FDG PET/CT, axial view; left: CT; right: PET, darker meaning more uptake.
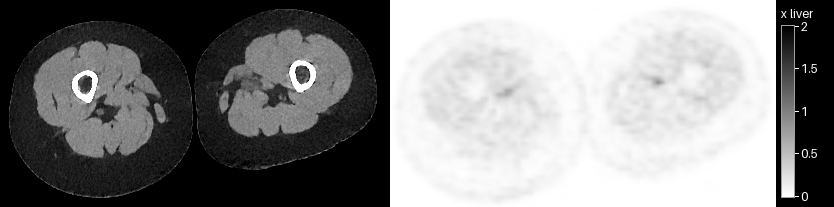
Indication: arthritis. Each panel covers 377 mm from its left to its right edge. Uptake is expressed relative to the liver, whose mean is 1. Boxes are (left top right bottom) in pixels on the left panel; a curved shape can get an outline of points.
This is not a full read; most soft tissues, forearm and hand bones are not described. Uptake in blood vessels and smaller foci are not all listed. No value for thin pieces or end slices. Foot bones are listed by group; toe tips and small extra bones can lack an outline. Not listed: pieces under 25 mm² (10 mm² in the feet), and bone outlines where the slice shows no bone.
Thigh level.
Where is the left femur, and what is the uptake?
At (289 59 316 92); about 0.1 x liver.
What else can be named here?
Right femur: (71 70 98 101); about 0.1 x liver